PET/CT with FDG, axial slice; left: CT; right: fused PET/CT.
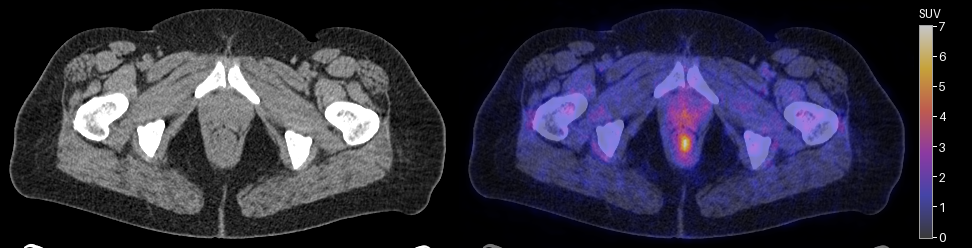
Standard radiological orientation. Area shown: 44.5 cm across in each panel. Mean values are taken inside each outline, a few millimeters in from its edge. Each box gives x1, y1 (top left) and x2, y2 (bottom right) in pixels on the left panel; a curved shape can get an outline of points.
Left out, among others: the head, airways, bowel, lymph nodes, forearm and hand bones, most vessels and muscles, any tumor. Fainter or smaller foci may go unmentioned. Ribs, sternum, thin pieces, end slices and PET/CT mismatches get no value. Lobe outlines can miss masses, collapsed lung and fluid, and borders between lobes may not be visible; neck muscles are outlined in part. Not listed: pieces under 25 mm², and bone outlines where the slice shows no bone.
Pelvis.
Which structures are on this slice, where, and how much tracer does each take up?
Left gluteus maximus x1=242 y1=141 x2=388 y2=216: mean SUV 0.8. Right gluteus maximus, x1=61 y1=137 x2=199 y2=211, mean SUV 0.8. Left iliopsoas muscle, x1=317 y1=78 x2=342 y2=99, mean SUV 1.5. Right iliopsoas muscle, x1=108 y1=64 x2=134 y2=88, mean SUV 1.3. The left ischium is at x1=285 y1=131 x2=311 y2=168, mean SUV 1.6. Left pubis x1=228 y1=63 x2=259 y2=105: mean SUV 1.6. Right ischium, x1=137 y1=120 x2=164 y2=157, mean SUV 1.4. Right pubis, x1=195 y1=61 x2=224 y2=97, mean SUV 1.4. The left femur is at x1=325 y1=101 x2=378 y2=144, mean SUV 1.6. The right femur is at x1=73 y1=93 x2=128 y2=140, mean SUV 1.4.
Further areas of uptake in the abdomen or pelvis: x1=222 y1=136 x2=230 y2=150; SUV up to 6.8 here.